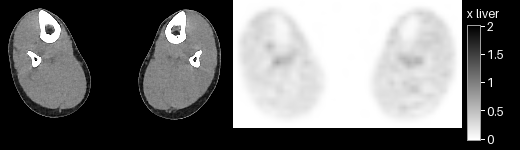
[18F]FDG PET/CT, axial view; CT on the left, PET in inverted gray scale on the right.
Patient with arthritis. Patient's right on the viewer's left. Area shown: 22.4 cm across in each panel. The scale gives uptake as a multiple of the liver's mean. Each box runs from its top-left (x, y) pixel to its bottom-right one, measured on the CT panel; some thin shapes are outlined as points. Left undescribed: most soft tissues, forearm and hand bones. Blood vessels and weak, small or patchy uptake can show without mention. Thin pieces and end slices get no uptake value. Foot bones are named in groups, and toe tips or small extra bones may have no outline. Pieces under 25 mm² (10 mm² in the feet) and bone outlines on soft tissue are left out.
Lower legs.
[{"structure": "left fibula", "location": "(189, 50) to (202, 67)"}, {"structure": "right fibula", "location": "(28, 50) to (41, 66)"}, {"structure": "left tibia", "location": "(165, 10) to (187, 44)", "uptake": "mean uptake 0.1 times the liver's"}, {"structure": "right tibia", "location": "(39, 10) to (61, 43)", "uptake": "mean uptake 0.1 times the liver's"}]